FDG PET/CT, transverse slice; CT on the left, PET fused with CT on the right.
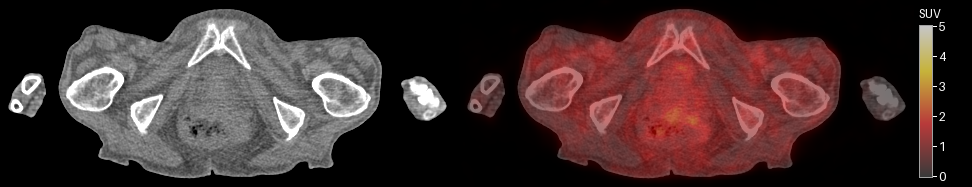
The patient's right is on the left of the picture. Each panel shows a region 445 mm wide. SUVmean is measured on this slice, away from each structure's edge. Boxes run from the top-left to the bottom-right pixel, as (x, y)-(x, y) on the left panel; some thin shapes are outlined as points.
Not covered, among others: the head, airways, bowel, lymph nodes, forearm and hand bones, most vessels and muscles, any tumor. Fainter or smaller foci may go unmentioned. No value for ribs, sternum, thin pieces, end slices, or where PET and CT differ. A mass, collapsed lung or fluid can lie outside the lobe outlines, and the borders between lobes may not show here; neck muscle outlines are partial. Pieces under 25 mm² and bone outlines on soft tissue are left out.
Pelvic level.
On this slice:
Bladder: (188, 92)-(203, 106)
Left gluteus maximus: (259, 121)-(345, 163); mean SUV 0.8
Right gluteus maximus: (82, 113)-(178, 163); mean SUV 0.8
Left iliopsoas muscle: (312, 61)-(326, 72)
Right iliopsoas muscle: (112, 56)-(128, 68)
Left ischium: (273, 98)-(303, 140); mean SUV 1.2
Left pubis: (221, 25)-(249, 69); mean SUV 1.4
Right ischium: (130, 95)-(161, 132); mean SUV 1.0
Right pubis: (189, 22)-(218, 66); mean SUV 1.4
Left femur: (312, 72)-(369, 117); mean SUV 1.0
Right femur: (67, 67)-(123, 111); mean SUV 1.0